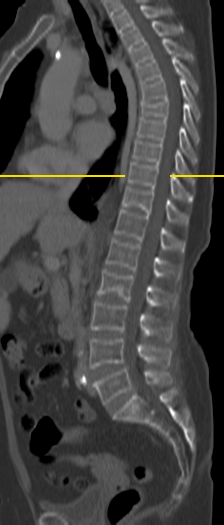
The yellow line on this side view shows where the following axial slice lies.
Level: T10.
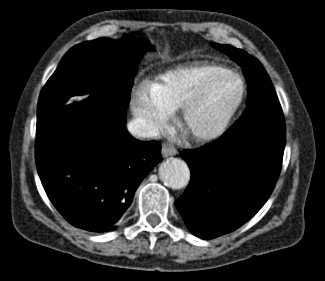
Axial CT, soft-tissue window.
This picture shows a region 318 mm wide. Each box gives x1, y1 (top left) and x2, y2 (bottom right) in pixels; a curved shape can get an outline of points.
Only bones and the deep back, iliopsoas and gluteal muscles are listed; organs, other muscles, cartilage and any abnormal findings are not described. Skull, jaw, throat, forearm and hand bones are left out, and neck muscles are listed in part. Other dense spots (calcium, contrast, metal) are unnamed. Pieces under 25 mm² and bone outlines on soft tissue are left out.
[{"structure": "part of T9", "location": "x1=150 y1=235 x2=155 y2=248"}, {"structure": "T10 vertebra", "location": "x1=125 y1=184 x2=180 y2=240"}, {"structure": "left 7th rib", "location": "x1=276 y1=89 x2=287 y2=114"}, {"structure": "left 8th rib", "location": "x1=282 y1=147 x2=289 y2=171"}, {"structure": "left 9th rib", "location": "x1=242 y1=200 x2=270 y2=231"}, {"structure": "left 10th rib", "location": "x1=176 y1=227 x2=207 y2=245"}, {"structure": "right 7th rib", "location": "x1=42 y1=66 x2=55 y2=85"}, {"structure": "right 8th rib", "location": "x1=31 y1=118 x2=35 y2=139"}, {"structure": "right 9th rib", "location": "x1=36 y1=175 x2=52 y2=209"}, {"structure": "right 10th rib", "location": "x1=91 y1=232 x2=117 y2=240"}, {"structure": "left deep back muscles", "location": "x1=156 y1=237 x2=200 y2=259"}, {"structure": "right deep back muscles", "location": "x1=104 y1=235 x2=147 y2=253"}]